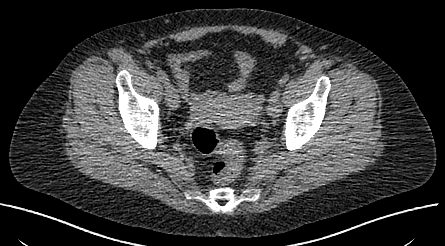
Transverse CT slice, soft-tissue window.
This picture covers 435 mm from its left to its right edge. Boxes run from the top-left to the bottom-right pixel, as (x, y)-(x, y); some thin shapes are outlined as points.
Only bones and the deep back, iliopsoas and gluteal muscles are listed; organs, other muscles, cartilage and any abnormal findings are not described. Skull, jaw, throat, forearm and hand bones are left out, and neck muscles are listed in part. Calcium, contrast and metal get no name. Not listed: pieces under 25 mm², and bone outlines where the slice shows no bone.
The slice passes through the pelvis.
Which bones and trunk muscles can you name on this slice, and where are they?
[{"structure": "left ilium", "location": "(286, 76)-(330, 149)"}, {"structure": "right ilium", "location": "(117, 70)-(157, 148)"}, {"structure": "sacrum", "location": "(186, 189)-(259, 212)"}, {"structure": "left gluteus maximus", "location": "outline (372, 138) (376, 139) (377, 151) (367, 165) (301, 192) (274, 208) (261, 205) (263, 193) (292, 170) (330, 158)"}, {"structure": "right gluteus maximus", "location": "outline (71, 133) (98, 149) (159, 173) (173, 182) (188, 205) (182, 209) (174, 208) (154, 195) (115, 185) (78, 168) (67, 152) (67, 139)"}, {"structure": "left gluteus medius", "location": "(311, 72)-(376, 157)"}, {"structure": "right gluteus medius", "location": "(67, 67)-(108, 143)"}, {"structure": "left gluteus minimus", "location": "(315, 75)-(347, 140)"}, {"structure": "right gluteus minimus", "location": "outline (101, 69) (111, 72) (111, 98) (130, 138) (114, 131) (98, 108) (95, 89)"}, {"structure": "left iliopsoas", "location": "(281, 59)-(324, 103)"}, {"structure": "right iliopsoas", "location": "(117, 55)-(162, 100)"}]